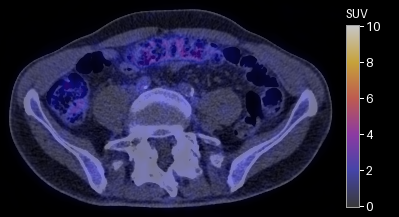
18F-FDG PET/CT, transverse slice; PET fused with CT.
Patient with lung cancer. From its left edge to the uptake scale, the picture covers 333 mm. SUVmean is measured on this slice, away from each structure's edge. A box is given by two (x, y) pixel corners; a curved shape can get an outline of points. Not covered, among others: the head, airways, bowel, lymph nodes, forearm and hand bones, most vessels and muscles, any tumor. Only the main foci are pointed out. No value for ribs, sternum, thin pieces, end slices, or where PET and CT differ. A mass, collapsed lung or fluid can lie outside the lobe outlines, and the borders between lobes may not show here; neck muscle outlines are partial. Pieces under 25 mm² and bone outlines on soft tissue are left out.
The slice passes through the pelvis.
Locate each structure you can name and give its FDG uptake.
Left iliac artery at (181, 84)-(196, 97). The right iliac artery is at (138, 77)-(149, 88). The left iliac vein is at (178, 86)-(182, 93). The right iliac vein is at (129, 86)-(140, 96). Left paraspinal muscles (181, 174)-(222, 197): mean SUV 0.7. Right paraspinal muscles, (110, 171)-(162, 199), mean SUV 0.9. Left gluteus medius outline (301, 121) (306, 121) (306, 131) (296, 150) (265, 170) (252, 174) (251, 169) (258, 158) (279, 144): mean SUV 0.6. Right gluteus medius outline (30, 121) (40, 124) (53, 140) (76, 158) (82, 176) (73, 173) (44, 150) (33, 136): mean SUV 0.6. The left psoas muscle is at (197, 89)-(239, 126), mean SUV 0.7. The left iliacus muscle is at outline (281, 121) (283, 121) (282, 126) (276, 133) (248, 148) (241, 148) (244, 141) (268, 131). Right psoas muscle (94, 86)-(128, 130): mean SUV 0.6. Right iliacus muscle: outline (52, 120) (56, 121) (70, 134) (88, 140) (93, 146) (91, 150) (61, 136) (53, 126). Left iliac bone outline (307, 87) (316, 98) (316, 113) (303, 117) (290, 133) (260, 154) (246, 172) (242, 185) (230, 191) (227, 177) (235, 158) (279, 134): mean SUV 1.6. The right iliac bone is at outline (32, 87) (37, 92) (43, 114) (57, 133) (99, 160) (106, 180) (102, 193) (92, 188) (78, 158) (61, 145) (36, 117) (24, 110) (24, 95), mean SUV 1.6. Sacrum at (209, 155)-(223, 166) and (114, 160)-(122, 168). The vertebrae (parts of two levels) are at (132, 88)-(188, 115) and outline (133, 124) (179, 124) (184, 132) (200, 133) (215, 138) (218, 143) (196, 138) (198, 149) (192, 153) (195, 173) (190, 177) (179, 175) (173, 166) (174, 144) (178, 141) (173, 134) (146, 139) (149, 151) (157, 155) (159, 175) (169, 168) (172, 170) (170, 180) (177, 189) (174, 195) (170, 195) (159, 177) (139, 184) (131, 177) (129, 153) (124, 149) (106, 147) (108, 143) (127, 136), mean SUV 1.1.